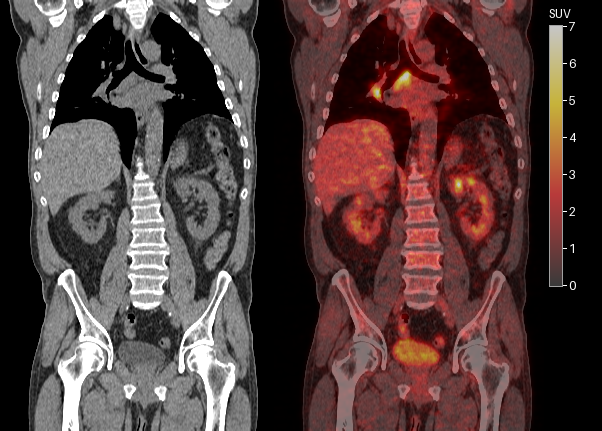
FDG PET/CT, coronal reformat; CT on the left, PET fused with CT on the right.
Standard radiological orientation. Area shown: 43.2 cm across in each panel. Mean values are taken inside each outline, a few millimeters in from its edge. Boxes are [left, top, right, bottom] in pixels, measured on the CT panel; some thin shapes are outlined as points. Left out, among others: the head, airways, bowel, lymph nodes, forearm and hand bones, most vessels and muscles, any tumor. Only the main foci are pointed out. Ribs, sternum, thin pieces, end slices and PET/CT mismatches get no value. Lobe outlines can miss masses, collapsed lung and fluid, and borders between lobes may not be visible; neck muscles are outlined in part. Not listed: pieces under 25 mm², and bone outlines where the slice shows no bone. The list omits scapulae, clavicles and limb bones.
The plane lies in the middle of the trunk.
Structures:
Right adrenal gland: [115, 176, 120, 183]
Left kidney: [176, 176, 219, 239]; SUVmean about 2.9
Right kidney: [68, 189, 114, 243]; SUVmean about 2.4
Liver: [40, 120, 121, 215]; SUVmean about 2.4
Left lower lobe: [164, 79, 231, 132] and [163, 135, 170, 160] and [163, 101, 168, 106]; SUVmean about 0.6
Right lower lobe: outline 63,82 90,82 92,84 92,98 95,101 129,112 126,115 132,118 129,125 135,127 135,134 129,152 128,164 124,162 121,155 124,141 119,140 120,121 110,123 104,117 83,115 81,113 68,121 57,121 51,126; SUVmean about 0.6
Left upper lobe: [151, 15, 215, 85]; SUVmean about 0.5
Right upper lobe: [63, 15, 123, 83]; SUVmean about 0.5
Stomach: [171, 141, 187, 168]
Left atrium: [126, 86, 150, 106]; SUVmean about 2.0
Aorta: [144, 105, 163, 173] and [143, 41, 160, 59]; SUVmean about 1.6
Left iliac or femoral vein: [160, 294, 179, 327]; SUVmean about 1.7
Right iliac or femoral vein: [120, 296, 128, 310]
Portal and splenic vein: [199, 169, 204, 171]
Pulmonary artery: [154, 64, 175, 80]; SUVmean about 1.8
Left gluteus medius: [223, 283, 246, 357]; SUVmean about 0.9
Right gluteus medius: [41, 289, 65, 357]; SUVmean about 0.9
Left gluteus minimus: [213, 305, 229, 359]; SUVmean about 0.9
Right gluteus minimus: [59, 298, 78, 351]; SUVmean about 0.8
Left iliopsoas: outline 164,204 167,204 170,210 175,229 189,257 193,277 192,301 196,302 204,296 212,281 215,281 215,289 210,303 200,316 189,325 183,323 169,288 169,270 171,269 169,265 169,249 171,245 166,237 168,221 163,213; SUVmean about 0.9
Right iliopsoas: outline 122,212 128,214 126,284 107,325 102,325 83,303 80,292 77,289 77,283 81,285 84,293 89,298 99,297 104,266 115,244 116,227; SUVmean about 0.8
Left hip bone: outline 220,270 227,272 229,280 215,307 210,328 213,341 211,349 198,348 190,353 189,351 185,353 182,356 184,368 182,372 179,372 179,352 183,334 211,303 and [155, 386, 166, 400]; SUVmean about 1.0
Right hip bone: outline 66,268 73,270 76,291 82,303 93,318 101,324 109,337 109,342 111,343 111,368 107,366 108,358 104,353 101,353 93,346 82,346 80,344 79,337 82,326 77,318 76,307 63,285 58,282 59,275 and [124, 384, 134, 398]; SUVmean about 1.0
Sacrum: [132, 300, 159, 308]
Vertebrae (parts of 8 levels): [126, 0, 146, 14] and [129, 13, 145, 27] and [134, 163, 148, 179] and [132, 182, 156, 200] and [130, 204, 162, 222] and [129, 229, 166, 246] and [127, 251, 168, 269] and [129, 274, 167, 293]; SUVmean about 2.1
Right ribs: [117, 0, 124, 6] and [93, 11, 104, 21] and [77, 36, 84, 42] and [66, 54, 72, 61] and [58, 73, 62, 83] and [52, 92, 58, 100] and [49, 109, 54, 119] and [43, 126, 48, 138] and [35, 146, 40, 158] and [34, 171, 39, 179] and [40, 197, 45, 203]
Left ribs: [148, 0, 151, 5] and [169, 13, 179, 21] and [190, 32, 198, 40] and [204, 49, 209, 55] and [214, 66, 219, 74] and [218, 81, 223, 89] and [225, 99, 231, 108] and [232, 114, 239, 126] and [240, 135, 246, 145] and [244, 157, 248, 168] and [240, 187, 248, 198]
On PET there is increased uptake at [181, 180, 187, 190] and [194, 178, 199, 183], in or next to the left kidney (highest among them: peak over SUV 7, where the scale ends).
Focal uptake in the chest, right of the midline, at [98, 84, 106, 98]: peak over SUV 7, where the scale ends. A focus of increased uptake lies in the chest, near the midline, at [120, 69, 137, 87]; peak over SUV 7, where the scale ends.
There is increased uptake at [146, 352, 161, 361], [133, 350, 139, 355], [126, 354, 131, 357], [123, 349, 126, 351] and [132, 339, 134, 342] (brightest of these: peak SUV 4.7 in this picture).